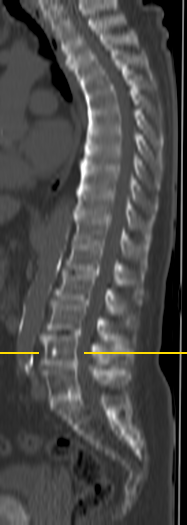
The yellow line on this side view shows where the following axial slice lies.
The line crosses the L4 vertebral body.
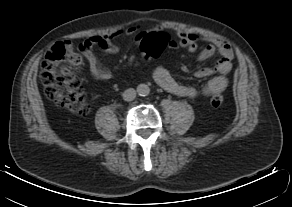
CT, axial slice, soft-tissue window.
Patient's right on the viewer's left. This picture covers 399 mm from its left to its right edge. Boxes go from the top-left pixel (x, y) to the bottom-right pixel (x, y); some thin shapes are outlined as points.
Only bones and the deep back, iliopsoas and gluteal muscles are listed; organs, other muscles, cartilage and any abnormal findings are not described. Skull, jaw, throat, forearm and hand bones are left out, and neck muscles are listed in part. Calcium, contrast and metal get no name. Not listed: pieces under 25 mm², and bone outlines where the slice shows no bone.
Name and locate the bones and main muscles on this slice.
The L4 vertebra is at outline (140, 105) (151, 105) (157, 111) (161, 124) (156, 127) (140, 127) (134, 130) (134, 133) (144, 140) (153, 134) (156, 135) (148, 152) (150, 162) (148, 170) (145, 169) (144, 150) (138, 142) (134, 142) (132, 147) (126, 141) (117, 142) (126, 135) (127, 117) (130, 110). The left deep back muscles are at (152, 142) to (189, 176). Right deep back muscles at (105, 148) to (142, 177). The left psoas is at (162, 100) to (192, 133). The right psoas is at (96, 107) to (119, 138).